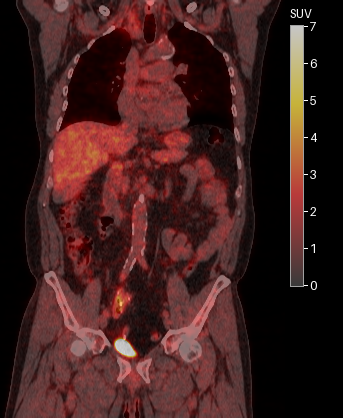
PET/CT with FDG, coronal reformat; fused image.
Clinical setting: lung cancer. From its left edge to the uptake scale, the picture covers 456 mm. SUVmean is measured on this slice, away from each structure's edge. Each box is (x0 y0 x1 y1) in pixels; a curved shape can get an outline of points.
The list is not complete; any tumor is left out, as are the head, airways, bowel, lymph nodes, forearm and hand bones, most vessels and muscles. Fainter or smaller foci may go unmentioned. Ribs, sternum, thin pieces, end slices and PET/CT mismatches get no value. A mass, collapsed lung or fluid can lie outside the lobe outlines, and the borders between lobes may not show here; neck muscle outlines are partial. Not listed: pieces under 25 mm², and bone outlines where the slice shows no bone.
The plane lies in the middle of the trunk.
Bladder (115 339 134 355): peak above the display maximum of SUV 7. Liver (52 122 137 203): mean SUV 2.6. Lower lobe of the left lung, (189 107 232 130), mean SUV 0.1, well below the liver. Lower lobe of the right lung, (60 101 118 128), mean SUV 0.7, well below the liver. Middle lobe of the right lung (68 75 121 111): mean SUV 0.5, well below the liver. Upper lobe of the left lung, (168 24 230 119), mean SUV 0.5, well below the liver. Upper lobe of the right lung, (72 30 129 76), mean SUV 0.5, well below the liver. The pancreas is at (152 150 187 162) and (121 178 127 188), mean SUV 2.1, below the liver. The stomach with its contents is at (164 133 191 149), mean SUV 2.2, below the liver. Heart muscle outline 173,96 185,99 188,105 187,123 173,130 162,130 152,125 151,120 164,126 171,126 179,121 181,111 178,103 171,98: mean SUV 1.1, below the liver. Left atrium at (148 96 167 117). Right atrium (117 88 145 125): mean SUV 1.3, below the liver. Left ventricle (152 99 180 125): mean SUV 1.4, below the liver. The aorta is at (131 189 147 252) and (146 43 174 59), mean SUV 1.5, below the liver. The left common iliac artery is at (137 253 147 269). Left iliac artery: (162 309 167 316). The right iliac artery is at (118 253 136 280) and (103 309 108 314), mean SUV 1.2, below the liver. Left external iliac vein at (162 317 169 327). Right iliac vein: (99 315 107 327). IVC (120 120 137 136): mean SUV 1.6, below the liver. The pulmonary artery is at (139 62 171 80), mean SUV 1.5, below the liver. The left gluteus medius is at (217 296 234 338), mean SUV 1.0. The right gluteus medius is at (33 296 46 329), mean SUV 1.0. Left gluteus minimus, (207 294 224 344), mean SUV 0.9. Right gluteus minimus, (47 285 59 327), mean SUV 1.1. The left iliopsoas muscle is at (167 274 213 327) and (197 352 213 389), mean SUV 1.0. The right iliopsoas muscle is at (60 281 100 327) and (52 354 69 381), mean SUV 1.0. Left iliac bone and acetabulum, outline 219,276 226,277 229,282 217,292 197,335 188,336 179,348 178,346 166,353 162,348 162,339 165,334 168,330 188,326 193,321 207,298 211,295 212,287, mean SUV 1.4. Left pubis, (137 358 150 383), mean SUV 1.2. Right pelvic bone outline 50,270 55,274 67,306 78,325 100,330 108,341 109,346 93,353 88,348 85,348 80,336 68,329 62,309 56,299 56,291 44,276: mean SUV 1.3. Right pubis, (117 356 130 381), mean SUV 1.3. The left clavicle is at (187 2 195 12). Right clavicle: (99 6 108 14). The left femur is at (179 339 200 363), mean SUV 0.7. Right femur: (70 337 86 355). Left humerus: (233 0 238 1). The right humerus is at (54 0 67 10). The vertebra is at (146 0 153 5). Right ribs: (103 26 114 35) and (87 39 94 48) and (74 54 78 63) and (68 69 72 78) and (63 86 67 95) and (62 101 67 110) and (56 116 61 130) and (49 150 51 160) and (47 176 51 186). The left ribs are at (184 22 196 31) and (206 36 212 44) and (223 52 227 61) and (228 67 232 76) and (230 84 235 95) and (231 105 235 115) and (234 127 238 140) and (237 156 239 168) and (236 184 241 196).